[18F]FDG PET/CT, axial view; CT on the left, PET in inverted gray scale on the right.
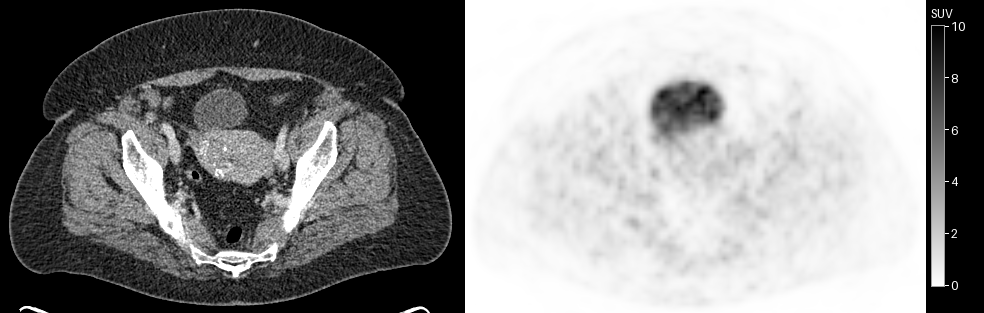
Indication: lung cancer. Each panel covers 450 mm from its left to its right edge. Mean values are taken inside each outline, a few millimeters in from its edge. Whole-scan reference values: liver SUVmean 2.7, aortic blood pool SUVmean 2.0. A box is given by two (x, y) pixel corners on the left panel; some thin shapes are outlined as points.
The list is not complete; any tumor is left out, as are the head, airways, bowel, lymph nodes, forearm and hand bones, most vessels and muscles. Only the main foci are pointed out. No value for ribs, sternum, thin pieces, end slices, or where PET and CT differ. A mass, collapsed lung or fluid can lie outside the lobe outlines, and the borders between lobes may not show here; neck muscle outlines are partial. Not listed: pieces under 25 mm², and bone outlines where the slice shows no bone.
The slice passes through the pelvis.
Structures:
- Urinary bladder: (194, 90)-(245, 127); peak SUV 9.6 in this picture
- Left iliac artery: (276, 124)-(287, 157)
- Right iliac artery: (161, 122)-(173, 138)
- Left iliac vein: (278, 150)-(289, 169)
- Right iliac vein: (168, 138)-(180, 163)
- Left gluteus maximus: (279, 207)-(392, 266); SUVmean 0.8
- Right gluteus maximus: outline (67, 207) (107, 216) (149, 233) (186, 253) (193, 262) (192, 271) (187, 275) (173, 274) (104, 241) (73, 231) (62, 217); SUVmean 0.8
- Left gluteus medius: (316, 127)-(390, 211); SUVmean 1.2
- Right gluteus medius: (64, 141)-(146, 218); SUVmean 1.1
- Left gluteus minimus: outline (347, 124) (357, 125) (361, 130) (355, 139) (354, 152) (343, 171) (324, 184) (322, 181) (338, 160) (342, 128); SUVmean 1.2
- Right gluteus minimus: (99, 135)-(136, 195); SUVmean 1.3
- Left iliopsoas: (287, 104)-(342, 157); SUVmean 1.1
- Right iliopsoas: (113, 115)-(166, 161); SUVmean 1.1
- Left ilium: (283, 121)-(337, 231); SUVmean 1.7
- Right ilium: outline (128, 131) (132, 131) (142, 150) (161, 166) (162, 194) (165, 203) (179, 215) (184, 239) (176, 239) (162, 228) (154, 210) (125, 173) (122, 137); SUVmean 1.7
- Sacrum: (189, 244)-(277, 275); SUVmean 1.2
On PET there is increased uptake at (186, 81)-(257, 140), in or next to the urinary bladder (peak above SUV 10, the top of the scale).